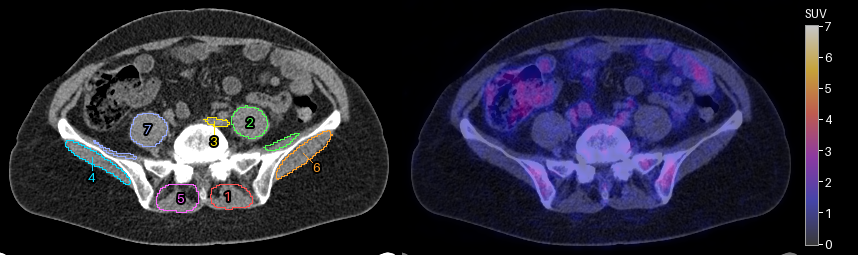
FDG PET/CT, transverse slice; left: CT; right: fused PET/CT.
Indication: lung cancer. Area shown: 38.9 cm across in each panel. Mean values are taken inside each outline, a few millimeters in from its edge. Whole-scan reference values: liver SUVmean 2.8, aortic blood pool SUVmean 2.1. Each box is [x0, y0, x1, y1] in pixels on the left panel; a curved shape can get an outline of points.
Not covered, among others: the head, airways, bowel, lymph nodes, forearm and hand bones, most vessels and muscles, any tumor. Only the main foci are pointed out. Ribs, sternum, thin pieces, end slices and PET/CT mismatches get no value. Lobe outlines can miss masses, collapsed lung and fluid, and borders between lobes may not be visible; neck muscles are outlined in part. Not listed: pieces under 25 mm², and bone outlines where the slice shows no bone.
Pelvic level.
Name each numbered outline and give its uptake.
1: left deep back muscles, SUVmean 0.9
2: left psoas and iliacus, SUVmean 0.9
3: left iliac vein
4: right gluteus medius, SUVmean 0.8
5: right deep back muscles, SUVmean 0.7
6: left gluteus medius, SUVmean 0.8
7: right psoas and iliacus, SUVmean 1.1
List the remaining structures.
Left iliac artery: [219, 111, 229, 119]
Right iliac artery: [163, 110, 173, 118]
Right iliac vein: [167, 117, 173, 124]
Left ilium: outline 334,110 339,111 338,126 311,136 280,159 273,171 269,196 260,204 253,184 263,156 290,147 297,139 323,124; SUVmean 2.0
Right ilium: outline 59,117 64,117 72,129 91,144 111,156 139,165 153,190 149,209 140,204 133,182 113,159 81,141 60,135; SUVmean 1.9
Sacrum: [143, 150, 262, 176]; SUVmean 1.7
Vertebra: [174, 125, 227, 152] and [213, 171, 224, 179] and [180, 174, 190, 181]; SUVmean 1.6